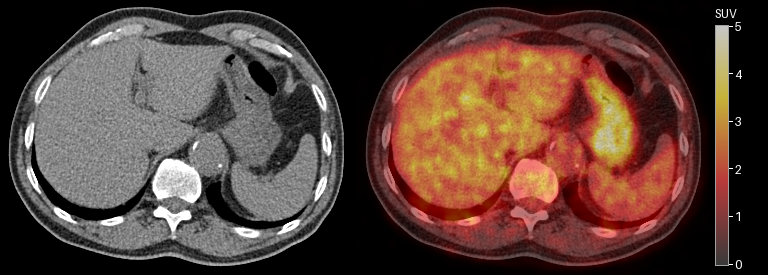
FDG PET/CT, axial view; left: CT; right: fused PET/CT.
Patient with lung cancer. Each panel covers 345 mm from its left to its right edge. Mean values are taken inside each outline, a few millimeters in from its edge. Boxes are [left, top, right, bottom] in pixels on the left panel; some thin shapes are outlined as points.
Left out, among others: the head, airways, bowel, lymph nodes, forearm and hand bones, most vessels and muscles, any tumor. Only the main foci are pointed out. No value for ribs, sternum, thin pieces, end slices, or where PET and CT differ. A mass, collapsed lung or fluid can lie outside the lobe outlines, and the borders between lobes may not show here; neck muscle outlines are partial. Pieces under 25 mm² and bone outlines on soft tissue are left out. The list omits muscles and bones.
Lower chest and upper abdomen.
| Structure | Location | Uptake |
|---|---|---|
| liver | [36, 38, 232, 205] | SUVmean about 2.6 |
| left lower lobe | outline 216,183 225,205 246,220 279,221 298,214 273,227 237,224 220,216 206,196 206,189 | - |
| right lower lobe | outline 33,152 36,167 45,182 69,203 85,208 110,209 124,204 140,191 141,196 129,210 105,219 85,219 69,213 49,199 43,190 34,173 | - |
| spleen | [231, 134, 316, 219] | SUVmean about 2.1 |
| stomach | [219, 54, 281, 165] | SUVmean about 3.5 |
| aorta | [188, 137, 225, 176] | SUVmean about 1.9 |
| inferior vena cava | [146, 134, 162, 148] | - |
| portal and splenic vein | [134, 77, 144, 103] | - |